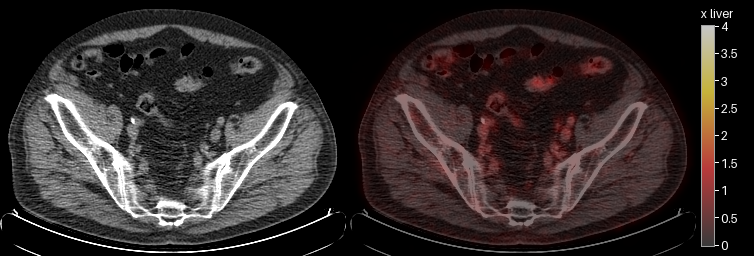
[18F]FDG PET/CT, transverse slice; left: CT; right: fused PET/CT.
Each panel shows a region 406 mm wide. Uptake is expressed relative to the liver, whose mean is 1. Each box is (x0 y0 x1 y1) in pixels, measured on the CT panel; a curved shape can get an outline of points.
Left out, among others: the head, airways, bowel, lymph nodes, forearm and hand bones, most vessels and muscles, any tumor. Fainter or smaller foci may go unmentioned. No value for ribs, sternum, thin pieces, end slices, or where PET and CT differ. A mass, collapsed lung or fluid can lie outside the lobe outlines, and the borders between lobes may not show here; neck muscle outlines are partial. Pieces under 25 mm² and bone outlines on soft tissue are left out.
Pelvic level.
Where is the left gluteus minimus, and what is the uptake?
Outline 300,109 306,111 309,118 292,142 282,152 266,161 258,162 283,136 293,114; mean uptake 0.2 times the liver's.
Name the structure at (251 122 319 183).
Left gluteus medius, mean uptake 0.2 times the liver's.
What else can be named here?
Left gluteus maximus: (213 179 307 226); mean uptake 0.2 times the liver's
Left iliac artery: (217 117 224 125)
Sacrum: outline 120,157 131,167 129,180 136,189 135,201 139,206 152,210 164,200 180,203 187,211 201,205 203,199 197,190 204,185 207,178 212,180 215,177 213,173 206,173 207,165 223,157 224,164 217,178 214,210 209,217 189,216 178,225 162,225 153,215 133,216 126,209 118,162; mean uptake 0.2 times the liver's
Left iliac vein: (210 126 220 142)
Right iliac vein: (127 125 137 137)
Right gluteus medius: outline 31,113 37,116 56,148 88,170 93,175 91,179 39,169 31,163 25,126 26,118; mean uptake 0.3 times the liver's
Right iliopsoas: (59 87 121 141); mean uptake 0.3 times the liver's
Left iliopsoas: (224 91 288 146); mean uptake 0.2 times the liver's
Right iliac artery: (131 117 139 125)
Right ilium: outline 50,94 71,102 88,129 116,151 122,184 122,204 116,203 87,157 64,134 51,105 45,99; mean uptake 0.3 times the liver's
Right gluteus minimus: outline 41,103 48,108 60,129 81,152 84,161 71,156 57,142 39,116 38,106; mean uptake 0.2 times the liver's
Left ilium: outline 288,102 296,107 280,139 250,167 224,206 216,210 217,184 225,166 224,156 256,136 277,109; mean uptake 0.2 times the liver's
Right gluteus maximus: (33 170 130 228); mean uptake 0.2 times the liver's